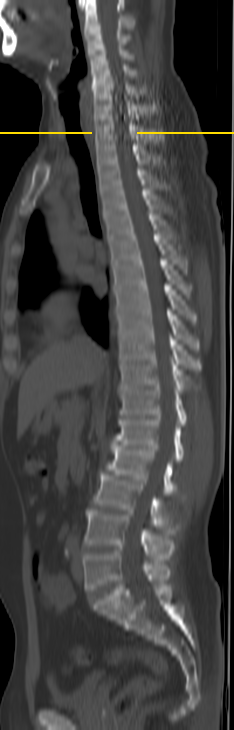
The yellow line on this side view shows where the following axial slice lies.
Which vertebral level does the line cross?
The slice is at T1.
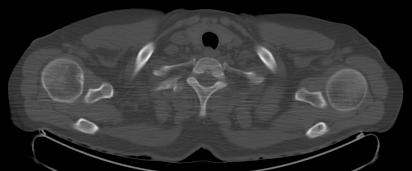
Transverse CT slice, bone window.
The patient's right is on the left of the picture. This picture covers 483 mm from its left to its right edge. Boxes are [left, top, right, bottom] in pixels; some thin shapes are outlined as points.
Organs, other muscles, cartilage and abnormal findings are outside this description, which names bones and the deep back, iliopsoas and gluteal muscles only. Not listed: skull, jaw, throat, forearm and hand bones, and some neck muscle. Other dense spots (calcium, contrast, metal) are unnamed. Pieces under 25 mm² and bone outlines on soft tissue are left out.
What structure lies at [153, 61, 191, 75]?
Right 1st rib.
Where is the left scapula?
At [295, 86, 329, 107] and [306, 122, 329, 136].
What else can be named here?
Left 1st rib: [242, 72, 263, 83]
Left deep back muscles: [209, 92, 233, 118]
Right deep back muscles: [173, 88, 197, 113]
Right 2nd rib: [156, 78, 177, 90]
T1 vertebra: outline 205,57 220,64 226,85 208,97 204,115 200,115 198,94 186,80 192,77 203,87 212,86 220,80 209,73 193,72 197,61
Left humerus: [325, 68, 366, 112]
Right clavicle: [133, 43, 153, 74]
Right scapula: [79, 81, 113, 103] and [72, 118, 97, 132]
Part of T2: [173, 83, 182, 91]
Left clavicle: [258, 46, 276, 71]
Right humerus: [41, 58, 85, 104]